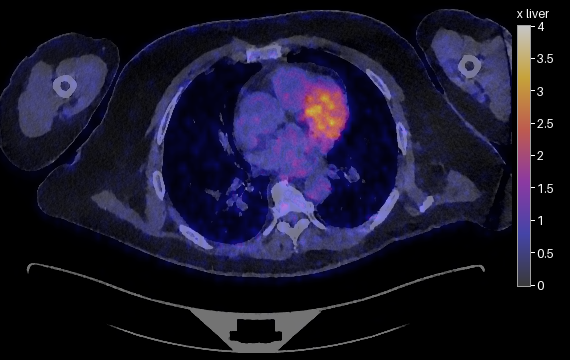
[18F]FDG PET/CT, transverse slice; PET fused with CT.
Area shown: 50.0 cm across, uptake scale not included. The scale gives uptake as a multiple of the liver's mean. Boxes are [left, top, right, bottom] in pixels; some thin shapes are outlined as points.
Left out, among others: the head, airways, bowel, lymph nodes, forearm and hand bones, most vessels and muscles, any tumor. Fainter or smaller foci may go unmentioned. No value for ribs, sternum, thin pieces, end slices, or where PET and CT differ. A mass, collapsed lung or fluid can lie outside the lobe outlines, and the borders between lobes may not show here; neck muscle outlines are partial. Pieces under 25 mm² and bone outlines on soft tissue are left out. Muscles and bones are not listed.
The slice passes through the chest.
| Structure | Location | Uptake |
|---|---|---|
| lower lobe of the left lung | [318, 155, 397, 228] | about 0.3 x liver |
| lower lobe of the right lung | [161, 143, 269, 244] | about 0.3 x liver |
| middle lobe of the right lung | [164, 74, 244, 171] | about 0.3 x liver |
| upper lobe of the left lung | outline 304,49 326,51 341,57 360,68 378,86 397,129 397,156 384,154 346,164 328,158 350,121 350,94 344,76 332,65 312,59 288,58 | about 0.2 x liver |
| upper lobe of the right lung | [201, 62, 260, 88] | - |
| heart muscle | [298, 78, 347, 137] | about 2.3 x liver |
| left atrium | [263, 133, 307, 168] | about 0.9 x liver |
| right atrium | [235, 120, 243, 136] | - |
| aorta | [241, 92, 283, 131] and [304, 174, 331, 201] | about 0.9 x liver |
| right ventricular outflow tract where it becomes the main pulmonary artery | [271, 66, 313, 108] | about 1.0 x liver |